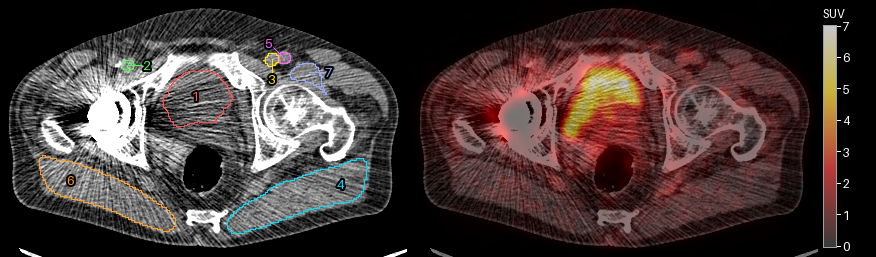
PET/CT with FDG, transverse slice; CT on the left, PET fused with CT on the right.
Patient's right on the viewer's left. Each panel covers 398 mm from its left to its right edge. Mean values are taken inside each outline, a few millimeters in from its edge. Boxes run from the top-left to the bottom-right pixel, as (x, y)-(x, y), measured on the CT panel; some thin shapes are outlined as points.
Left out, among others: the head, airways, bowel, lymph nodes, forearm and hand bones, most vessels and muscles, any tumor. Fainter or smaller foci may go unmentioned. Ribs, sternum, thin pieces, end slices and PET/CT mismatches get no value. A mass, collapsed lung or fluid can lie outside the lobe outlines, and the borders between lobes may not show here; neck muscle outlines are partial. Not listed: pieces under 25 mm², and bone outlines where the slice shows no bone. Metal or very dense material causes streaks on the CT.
Pelvis.
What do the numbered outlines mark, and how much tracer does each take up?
1: urinary bladder, peak over SUV 7, where the scale ends
2: right femoral vein
3: left femoral vein
4: left gluteus maximus, SUVmean about 0.6
5: left femoral artery
6: right gluteus maximus, SUVmean about 0.6
7: left iliopsoas, SUVmean about 0.7
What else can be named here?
Right femoral artery: (110, 57)-(122, 66)
Right iliopsoas: (83, 70)-(96, 79)
Left hip bone: outline (233, 52) (238, 55) (239, 63) (264, 83) (266, 91) (259, 98) (258, 106) (261, 119) (264, 115) (276, 132) (298, 141) (293, 151) (258, 171) (251, 169) (256, 156) (256, 137) (250, 95) (205, 62) (211, 53); SUVmean about 1.0
Right hip bone: outline (170, 53) (193, 55) (196, 60) (180, 66) (166, 85) (151, 92) (144, 101) (142, 146) (147, 165) (143, 168) (103, 151) (93, 135) (118, 126) (125, 116) (125, 104) (116, 96) (102, 94) (102, 83) (113, 86) (122, 80) (129, 83) (146, 77) (166, 63); SUVmean about 0.9
Coccyx or lowest sacrum: (187, 209)-(226, 229); SUVmean about 0.4
Left femur: (263, 84)-(354, 160); SUVmean about 0.5
Right femur: (85, 97)-(120, 134) and (42, 115)-(72, 152); SUVmean about 0.5